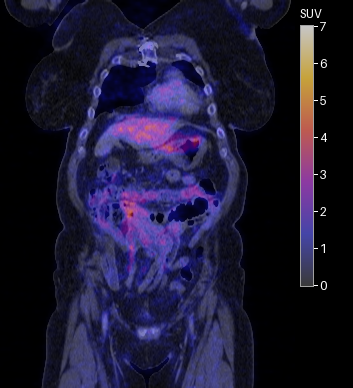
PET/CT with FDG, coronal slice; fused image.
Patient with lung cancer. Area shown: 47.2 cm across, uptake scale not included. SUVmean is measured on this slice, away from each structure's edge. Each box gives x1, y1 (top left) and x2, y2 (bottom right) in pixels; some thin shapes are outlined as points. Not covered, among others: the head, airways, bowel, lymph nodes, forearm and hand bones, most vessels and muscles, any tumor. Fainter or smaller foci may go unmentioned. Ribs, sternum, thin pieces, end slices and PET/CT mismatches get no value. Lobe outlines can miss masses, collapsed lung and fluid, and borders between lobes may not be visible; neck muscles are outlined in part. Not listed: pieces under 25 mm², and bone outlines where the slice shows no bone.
The plane lies in the front part of the trunk.
| Structure | Location | Uptake |
|---|---|---|
| liver | x1=95 y1=118 x2=183 y2=156 | SUVmean 2.3 |
| right middle lobe | x1=96 y1=79 x2=152 y2=113 | SUVmean 0.6, well below the liver |
| left upper lobe | outline 178,62 189,64 202,85 187,78 179,66 173,65 | - |
| right upper lobe | x1=106 y1=64 x2=153 y2=81 | - |
| stomach | x1=138 y1=139 x2=207 y2=170 | SUVmean 1.4; in or next to it: peak SUV 4.0 in this picture |
| right ventricle | x1=151 y1=73 x2=197 y2=113 | SUVmean 1.5, below the liver |
| left femoral artery | x1=190 y1=321 x2=191 y2=327 | - |
| right femoral artery | x1=103 y1=317 x2=105 y2=329 | - |
| left iliopsoas | x1=200 y1=294 x2=210 y2=316 | - |
| right iliopsoas | x1=88 y1=296 x2=95 y2=314 | - |
| right pubic bone near the pubic tubercle | x1=138 y1=330 x2=144 y2=335 | - |
| sternum | x1=140 y1=39 x2=155 y2=65 | - |
| right ribs | x1=101 y1=69 x2=108 y2=78 and x1=94 y1=88 x2=100 y2=96 and x1=88 y1=107 x2=94 y2=117 and x1=81 y1=129 x2=86 y2=138 and x1=78 y1=148 x2=81 y2=151 | - |
| left ribs | x1=178 y1=54 x2=189 y2=59 and x1=195 y1=67 x2=202 y2=76 and x1=204 y1=84 x2=210 y2=95 and x1=206 y1=105 x2=214 y2=115 and x1=217 y1=129 x2=223 y2=138 and x1=224 y1=148 x2=226 y2=155 | - |
There is also increased uptake at x1=128 y1=210 x2=131 y2=216 (peak SUV 4.3 in this picture), outside the named organs.